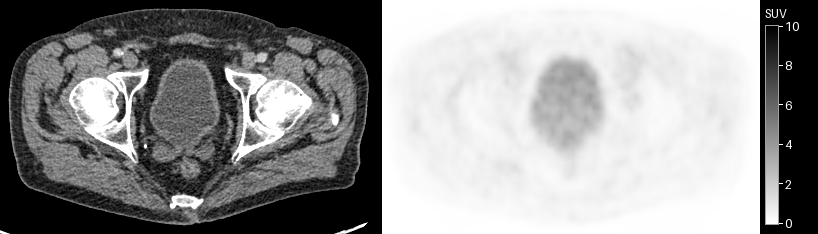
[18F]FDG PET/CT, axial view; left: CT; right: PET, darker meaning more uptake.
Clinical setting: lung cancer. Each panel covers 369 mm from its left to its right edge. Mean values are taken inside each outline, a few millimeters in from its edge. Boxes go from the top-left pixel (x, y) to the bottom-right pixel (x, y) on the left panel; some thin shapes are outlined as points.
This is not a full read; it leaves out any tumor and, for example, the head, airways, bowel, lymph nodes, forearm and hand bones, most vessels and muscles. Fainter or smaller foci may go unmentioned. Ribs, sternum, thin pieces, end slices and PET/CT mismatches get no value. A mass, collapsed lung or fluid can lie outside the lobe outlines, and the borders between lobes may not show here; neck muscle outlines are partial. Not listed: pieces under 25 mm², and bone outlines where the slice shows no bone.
The slice passes through the pelvis.
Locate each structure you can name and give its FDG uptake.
Anatomy and uptake:
- Urinary bladder: (151, 58) to (218, 130); peak SUV 4.3 in this picture
- Left external iliac or femoral artery: (257, 51) to (267, 61)
- Right external iliac or femoral artery: (113, 48) to (122, 56)
- Left external iliac or femoral vein: (242, 53) to (256, 69)
- Right external iliac or femoral vein: (122, 53) to (136, 67)
- Left gluteus maximus: outline (336, 139) (343, 140) (343, 149) (329, 173) (300, 176) (253, 190) (226, 203) (213, 203) (211, 197) (217, 188) (240, 171); SUVmean about 0.5
- Right gluteus maximus: outline (34, 137) (70, 148) (85, 159) (127, 171) (150, 188) (158, 204) (155, 207) (140, 206) (90, 187) (54, 178) (46, 173) (34, 153) (31, 146); SUVmean about 0.5
- Right gluteus medius: (22, 71) to (53, 136); SUVmean about 0.7
- Right gluteus minimus: outline (51, 87) (55, 87) (56, 110) (76, 128) (78, 135) (60, 129) (46, 115) (46, 93)
- Left iliopsoas: (273, 53) to (303, 75); SUVmean about 0.8
- Right iliopsoas: (77, 47) to (109, 70); SUVmean about 0.7
- Left acetabulum, superior pubic ramus and ischium: outline (225, 68) (237, 73) (261, 74) (266, 79) (261, 89) (259, 87) (250, 94) (249, 112) (254, 119) (261, 119) (283, 131) (275, 141) (250, 150) (236, 161) (233, 154) (243, 130) (242, 97) (225, 76); SUVmean about 0.7
- Right hip bone around the acetabulum: outline (143, 70) (149, 70) (146, 82) (136, 90) (130, 102) (130, 141) (135, 151) (130, 158) (122, 150) (91, 135) (86, 127) (88, 123) (109, 119) (116, 105) (122, 104) (122, 94) (117, 95) (107, 81) (108, 76); SUVmean about 0.6
- Coccyx or lowest sacrum: (171, 194) to (201, 207)
- Left femur: (256, 79) to (314, 130) and (329, 111) to (337, 125); SUVmean about 0.3
- Right femur: (68, 77) to (118, 126); SUVmean about 0.4